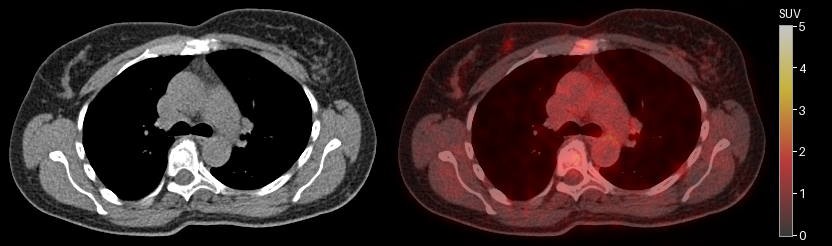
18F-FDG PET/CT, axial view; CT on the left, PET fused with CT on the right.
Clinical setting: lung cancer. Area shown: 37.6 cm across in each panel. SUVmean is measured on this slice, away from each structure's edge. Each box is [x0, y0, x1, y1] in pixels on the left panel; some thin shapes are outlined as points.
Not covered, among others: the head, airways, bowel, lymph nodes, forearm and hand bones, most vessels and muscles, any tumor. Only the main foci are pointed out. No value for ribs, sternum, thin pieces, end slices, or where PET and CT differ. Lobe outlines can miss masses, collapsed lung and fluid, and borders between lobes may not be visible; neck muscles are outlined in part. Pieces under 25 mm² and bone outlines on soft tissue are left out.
Chest.
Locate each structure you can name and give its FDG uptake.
Lower lobe of the left lung, [211, 150, 287, 189], mean SUV 0.7. Lower lobe of the right lung: outline 160,172 162,172 161,179 142,196 134,199 123,199 119,196 129,190 138,189. Upper lobe of the left lung, [206, 50, 310, 168], mean SUV 0.6. Upper lobe of the right lung [83, 56, 190, 194]: mean SUV 0.5. Aorta, [169, 73, 202, 108] and [202, 136, 231, 166], mean SUV 1.4. The pulmonary artery is at [205, 89, 238, 139], mean SUV 1.4. The left paraspinal muscles are at [192, 190, 222, 208], mean SUV 0.8. Right paraspinal muscles, [154, 193, 182, 211], mean SUV 0.8. Left scapula at outline 333,139 338,140 339,145 325,155 319,173 294,201 293,199 298,190 319,169 324,149. The right scapula is at outline 54,151 59,151 64,155 73,181 81,189 91,194 106,213 100,213 95,202 73,185 65,165 50,157. Sternum: [181, 40, 212, 54]. The vertebra is at [168, 141, 219, 199], mean SUV 1.7. The right ribs are at [117, 50, 151, 74] and [78, 107, 87, 129] and [77, 143, 84, 159] and [85, 166, 94, 180] and [153, 186, 160, 194] and [102, 189, 121, 203]. Left ribs: [305, 87, 316, 111] and [311, 121, 319, 140] and [299, 147, 310, 166] and [200, 165, 233, 193] and [257, 175, 287, 194].